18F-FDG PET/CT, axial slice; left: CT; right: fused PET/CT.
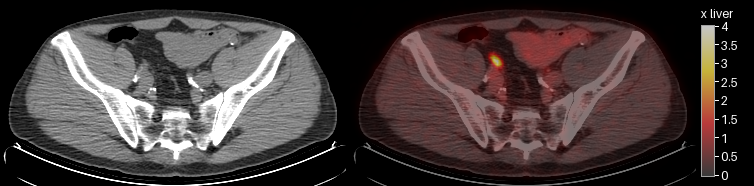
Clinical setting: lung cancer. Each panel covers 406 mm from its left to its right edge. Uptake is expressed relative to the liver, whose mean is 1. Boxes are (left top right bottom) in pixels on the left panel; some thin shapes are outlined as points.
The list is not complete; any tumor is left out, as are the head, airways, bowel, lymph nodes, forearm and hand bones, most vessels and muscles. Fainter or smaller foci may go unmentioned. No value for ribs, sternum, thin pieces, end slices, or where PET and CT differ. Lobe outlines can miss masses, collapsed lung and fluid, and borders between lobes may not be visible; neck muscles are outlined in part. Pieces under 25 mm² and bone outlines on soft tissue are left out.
Pelvis.
Left iliac artery: (225 38 229 46). Right iliac artery at (133 65 145 81). Left iliac vein: (196 71 211 86). The right iliac vein is at (139 74 151 89). Left deep back muscles: (182 149 200 162). The right deep back muscles are at (149 147 171 163), mean uptake 0.2 times the liver's. The left gluteus maximus is at (212 119 305 162), mean uptake 0.2 times the liver's. The right gluteus maximus is at (41 121 133 160), mean uptake 0.3 times the liver's. Left gluteus medius (241 58 316 125): mean uptake 0.3 times the liver's. Right gluteus medius, (29 63 110 128), mean uptake 0.3 times the liver's. Left gluteus minimus outline 289,46 297,49 299,58 287,79 267,96 253,99 274,77: mean uptake 0.3 times the liver's. Right gluteus minimus outline 53,53 60,56 75,80 98,100 98,106 78,96 60,81 53,62: mean uptake 0.4 times the liver's. Left iliopsoas (212 31 278 86): mean uptake 0.3 times the liver's. Right iliopsoas, (77 38 133 88), mean uptake 0.4 times the liver's. The left ilium is at outline 283,32 292,34 294,40 283,52 271,80 247,99 223,137 214,144 214,129 223,95 231,87 246,80 258,68, mean uptake 0.3 times the liver's. Right ilium, outline 63,32 68,33 90,72 125,96 126,106 133,117 137,132 135,146 131,146 121,135 102,100 74,78 63,54 52,46 51,41, mean uptake 0.4 times the liver's. Sacrum (127 96 221 159): mean uptake 0.3 times the liver's.
Further areas of uptake in the abdomen or pelvis: (141 55 151 66); peak uptake 3.9 times the liver's mean.